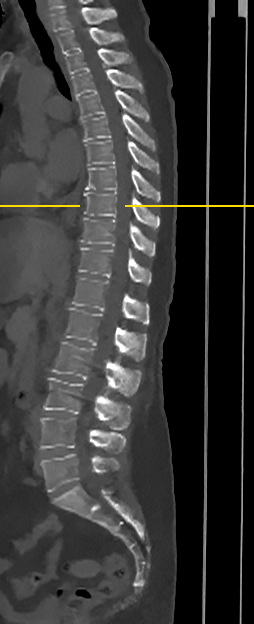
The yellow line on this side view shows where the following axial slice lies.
The line runs through the body of T9.
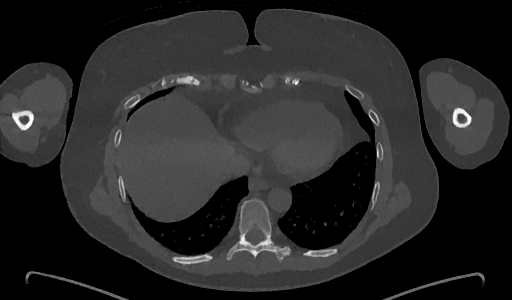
CT, axial slice, bone window.
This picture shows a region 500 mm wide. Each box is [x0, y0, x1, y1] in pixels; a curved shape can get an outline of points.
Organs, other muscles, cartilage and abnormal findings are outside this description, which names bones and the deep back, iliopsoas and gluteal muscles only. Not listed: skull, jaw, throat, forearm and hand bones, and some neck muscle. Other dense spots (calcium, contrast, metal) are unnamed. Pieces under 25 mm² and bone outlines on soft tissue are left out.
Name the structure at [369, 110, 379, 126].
Left rib 6.
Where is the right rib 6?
At [124, 95, 139, 109].
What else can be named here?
Right rib 5: [152, 77, 170, 89]
Right humerus: [10, 109, 34, 130]
Right rib 7: [115, 130, 120, 146]
Left rib 5: [346, 86, 364, 99]
Left rib 9: [301, 249, 336, 256] and [284, 247, 289, 253]
Right rib 9: [174, 254, 214, 263]
Right rib 8: [118, 177, 125, 202]
Left paraspinal muscles: [260, 254, 310, 273]
Left humerus: [453, 106, 472, 128]
Left rib 8: [371, 181, 379, 211]
T9: [226, 198, 287, 259]
Right paraspinal muscles: [211, 254, 251, 271]
Sternum: [244, 84, 260, 92]
Left rib 7: [377, 143, 382, 160]